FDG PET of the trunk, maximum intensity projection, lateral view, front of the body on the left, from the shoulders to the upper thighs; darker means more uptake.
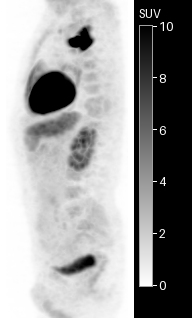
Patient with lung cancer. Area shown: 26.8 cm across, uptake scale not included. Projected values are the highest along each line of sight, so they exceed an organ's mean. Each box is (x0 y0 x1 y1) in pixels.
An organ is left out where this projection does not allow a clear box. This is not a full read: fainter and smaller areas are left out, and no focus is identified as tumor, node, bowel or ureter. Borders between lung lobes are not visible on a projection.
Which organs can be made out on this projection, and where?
Visible uptake, head to foot:
- Heart: (23 59 82 119); peak above SUV 10, the top of the scale
- Stomach: (23 108 84 167); peak SUV 7.1 in this picture
- Urinary bladder: (47 253 96 281); peak above SUV 10, the top of the scale
- Kidney region: (59 124 100 179); peak SUV 8.6 in this picture
Increased uptake at the level of the chest covers (64 17 95 54) (peak above SUV 10, the top of the scale). A focus of increased uptake lies at the level of the lower neck, at (54 0 70 7); peak SUV 3.2 in this picture.